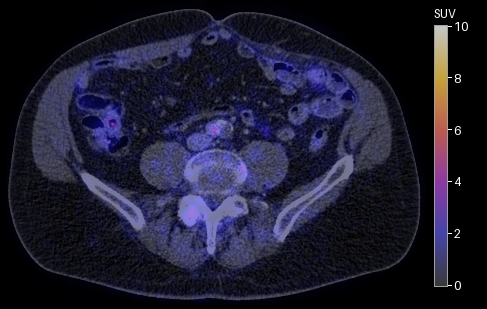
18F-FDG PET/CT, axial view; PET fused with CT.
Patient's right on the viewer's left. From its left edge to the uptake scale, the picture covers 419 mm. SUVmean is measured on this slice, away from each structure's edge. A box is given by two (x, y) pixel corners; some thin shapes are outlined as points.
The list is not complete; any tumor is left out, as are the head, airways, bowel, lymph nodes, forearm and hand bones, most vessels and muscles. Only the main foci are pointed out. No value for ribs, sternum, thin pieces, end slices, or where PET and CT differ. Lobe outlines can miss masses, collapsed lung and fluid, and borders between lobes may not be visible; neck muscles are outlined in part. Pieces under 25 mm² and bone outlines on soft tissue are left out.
Lower abdomen, at the iliac crests.
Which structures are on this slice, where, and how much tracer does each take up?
| Structure | Location | Uptake |
|---|---|---|
| left common iliac artery | (219, 121)-(232, 139) | - |
| right common iliac artery | (205, 123)-(220, 136) | - |
| IVC | (189, 134)-(208, 148) | - |
| left paraspinal muscles | (221, 223)-(271, 265) | mean SUV 0.8 |
| right paraspinal muscles | (149, 215)-(204, 265) | mean SUV 0.8 |
| left gluteus medius | outline (338, 184) (345, 184) (345, 191) (337, 202) (305, 225) (296, 226) (299, 217) | mean SUV 0.7 |
| left psoas muscle | (242, 143)-(284, 186) | mean SUV 0.8 |
| right psoas muscle | (142, 143)-(186, 186) | mean SUV 0.8 |
| left iliac bone | outline (346, 154) (352, 155) (351, 173) (302, 209) (281, 242) (276, 239) (273, 229) (281, 210) (317, 187) (336, 161) | mean SUV 0.9 |
| right iliac bone | outline (81, 170) (138, 207) (143, 215) (143, 228) (136, 230) (120, 209) (88, 188) (79, 174) | mean SUV 0.9 |
| vertebrae (parts of two levels) | (184, 149)-(246, 182) and outline (187, 195) (200, 198) (212, 212) (233, 195) (246, 200) (246, 213) (235, 213) (229, 206) (221, 210) (223, 216) (215, 226) (212, 253) (207, 250) (209, 234) (204, 207) (196, 205) (186, 214) (187, 217) (179, 216) (179, 200) and (156, 198)-(171, 205) and (250, 200)-(266, 208) and (188, 206)-(202, 225) and (225, 207)-(234, 214) | mean SUV 1.5 |